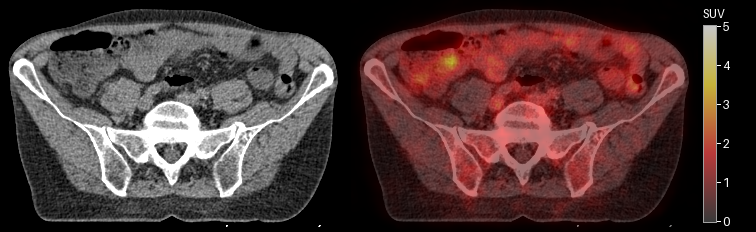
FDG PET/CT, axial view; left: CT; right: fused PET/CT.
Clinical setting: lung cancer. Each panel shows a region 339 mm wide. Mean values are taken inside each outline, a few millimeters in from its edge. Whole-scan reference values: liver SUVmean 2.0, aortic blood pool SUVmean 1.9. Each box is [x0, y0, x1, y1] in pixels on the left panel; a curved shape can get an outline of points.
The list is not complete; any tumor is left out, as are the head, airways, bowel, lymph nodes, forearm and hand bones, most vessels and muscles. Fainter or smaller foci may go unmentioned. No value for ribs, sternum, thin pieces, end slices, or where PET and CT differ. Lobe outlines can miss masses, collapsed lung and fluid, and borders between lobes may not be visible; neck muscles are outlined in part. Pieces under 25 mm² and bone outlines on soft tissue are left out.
The slice passes through the pelvis.
Anatomy and uptake:
Left iliac artery: [196, 88, 209, 99]
Right iliac artery: [145, 83, 159, 94]
Left iliac vein: [177, 91, 201, 107]
Right iliac vein: [137, 95, 152, 110]
Left paraspinal muscles: [177, 168, 212, 197]; mean SUV 0.6
Right paraspinal muscles: [131, 169, 166, 196]; mean SUV 0.7
Left gluteus maximus: [244, 163, 280, 191]; mean SUV 0.6
Right gluteus maximus: [60, 163, 103, 193]; mean SUV 0.5
Left gluteus medius: outline 322,91 326,92 323,107 296,144 272,162 250,170 248,152 262,132 292,117; mean SUV 0.7
Right gluteus medius: outline 20,88 27,89 92,146 98,158 95,170 80,170 48,142 23,102; mean SUV 0.6
Left psoas muscle: [211, 80, 249, 110]; mean SUV 0.6
Left iliacus muscle: outline 304,83 298,99 283,113 252,122 237,119 262,101 280,103 287,100; mean SUV 0.6
Right psoas muscle: [102, 80, 139, 114]; mean SUV 0.6
Right iliacus muscle: outline 47,86 77,108 101,112 109,118 109,122 94,124 73,116 57,104; mean SUV 0.7
Left iliac bone: outline 321,63 332,71 332,82 292,113 265,125 253,135 241,160 241,182 229,196 220,196 214,179 214,163 233,142 237,123 250,128 286,114 304,94 314,68; mean SUV 1.2
Right iliac bone: outline 19,58 32,63 39,84 63,111 87,125 107,128 110,144 130,169 126,194 114,193 102,181 99,155 90,135 72,120 60,116 47,100 37,96 14,73 13,66; mean SUV 1.2
Sacrum: [108, 125, 235, 184]; mean SUV 1.2
Vertebra: [145, 101, 198, 125]; mean SUV 1.4